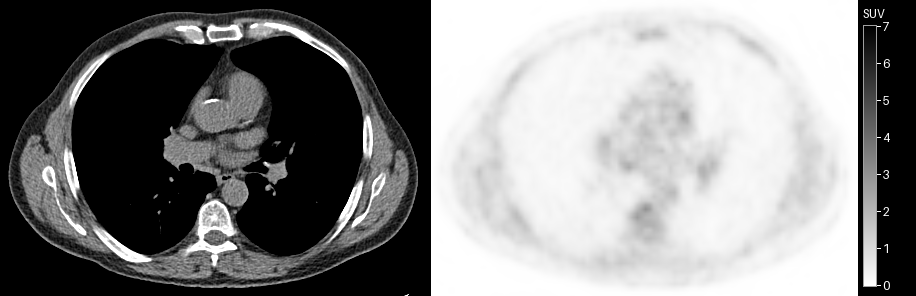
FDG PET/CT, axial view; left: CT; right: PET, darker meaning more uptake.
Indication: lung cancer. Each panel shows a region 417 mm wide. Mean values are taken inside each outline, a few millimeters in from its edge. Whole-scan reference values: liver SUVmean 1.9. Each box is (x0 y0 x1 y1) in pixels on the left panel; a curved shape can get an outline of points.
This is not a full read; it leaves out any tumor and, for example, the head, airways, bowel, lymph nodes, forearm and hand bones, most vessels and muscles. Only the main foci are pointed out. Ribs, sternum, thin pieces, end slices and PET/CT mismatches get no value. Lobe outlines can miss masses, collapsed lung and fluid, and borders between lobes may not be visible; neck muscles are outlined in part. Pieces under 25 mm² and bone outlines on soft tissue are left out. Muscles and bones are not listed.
Chest.
| Structure | Location | Uptake |
|---|---|---|
| left lower lobe | (238 166 357 254) | SUVmean 0.3, well below the liver |
| right lower lobe | (82 163 215 253) | SUVmean 0.4, well below the liver |
| left upper lobe | (231 37 361 171) | SUVmean 0.3, well below the liver |
| right upper lobe | (73 40 221 186) | SUVmean 0.3, well below the liver |
| left atrium | (221 149 229 157) | - |
| aorta | (195 101 234 131) and (222 178 247 207) | SUVmean 1.3, below the liver |
| main pulmonary artery | (224 71 264 117) | SUVmean 1.1, below the liver |
| pulmonary artery | (170 143 209 163) and (273 164 287 179) | SUVmean 1.3, below the liver |